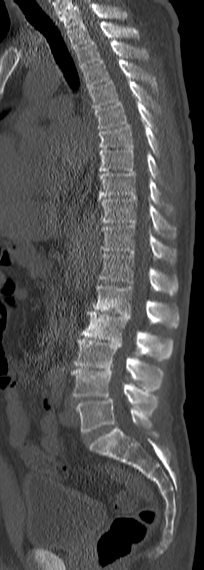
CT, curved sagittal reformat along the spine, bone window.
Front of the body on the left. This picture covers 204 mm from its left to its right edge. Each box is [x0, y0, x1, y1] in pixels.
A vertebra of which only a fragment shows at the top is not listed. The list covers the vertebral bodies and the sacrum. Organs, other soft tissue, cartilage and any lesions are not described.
Vertebral levels from the top down:
- C7: [55, 0, 71, 13] (only partly shown)
- T1: [61, 9, 80, 26]
- T2: [68, 26, 89, 44]
- T3: [77, 45, 99, 64]
- T4: [84, 63, 107, 85]
- T5: [91, 82, 116, 105]
- T6: [97, 106, 126, 126]
- T7: [102, 127, 132, 147]
- T8: [102, 150, 133, 168]
- T9: [102, 174, 135, 194]
- T10: [103, 199, 136, 222]
- T11: [104, 227, 133, 250]
- T12: [102, 256, 133, 280]
- L1: [97, 286, 130, 313]
- L2: [88, 314, 126, 343]
- L3: [77, 340, 114, 367]
- L4: [74, 368, 110, 395]
- L5: [77, 401, 113, 431]
- Sacrum and coccyx: [89, 427, 177, 555]